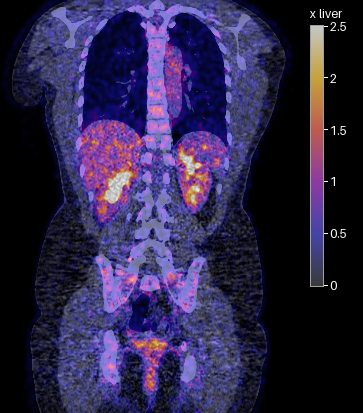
[18F]FDG PET/CT, coronal view; PET fused with CT.
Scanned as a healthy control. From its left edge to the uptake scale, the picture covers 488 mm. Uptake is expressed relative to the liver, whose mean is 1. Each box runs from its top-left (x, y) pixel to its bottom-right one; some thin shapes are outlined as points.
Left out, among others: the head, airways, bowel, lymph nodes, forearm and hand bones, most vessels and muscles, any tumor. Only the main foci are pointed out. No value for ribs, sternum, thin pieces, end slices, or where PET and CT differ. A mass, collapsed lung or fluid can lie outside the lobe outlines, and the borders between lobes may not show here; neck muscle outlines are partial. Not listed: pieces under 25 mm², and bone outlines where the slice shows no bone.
The plane lies in the back part of the trunk.
Left kidney, (178, 151) to (211, 213), mean uptake 1.7 times the liver's. Right kidney (96, 174) to (130, 220): above 2.5 times the liver's mean, the top of the scale. Liver (82, 120) to (139, 189): mean uptake on this slice 1.1 times the whole liver's mean. Left lower lobe, (171, 62) to (227, 144) and (182, 73) to (184, 78), mean uptake 0.3 times the liver's. The right lower lobe is at (82, 60) to (146, 137), mean uptake 0.4 times the liver's. The left upper lobe is at (168, 16) to (223, 77), mean uptake 0.3 times the liver's. Right upper lobe (84, 13) to (146, 72): mean uptake 0.3 times the liver's. The spleen is at (182, 133) to (224, 179), mean uptake 0.9 times the liver's. Aorta (165, 48) to (182, 119): mean uptake 0.9 times the liver's. Left deep back muscles (171, 237) to (189, 258) and (163, 0) to (178, 5): mean uptake 0.2 times the liver's. Right deep back muscles at (137, 0) to (150, 3). Left gluteus maximus (193, 287) to (238, 412): mean uptake 0.2 times the liver's. Right gluteus maximus (59, 287) to (100, 412): mean uptake 0.2 times the liver's. Left gluteus medius (198, 265) to (213, 307): mean uptake 0.2 times the liver's. Right gluteus medius (87, 262) to (101, 312): mean uptake 0.2 times the liver's. Left ilium (178, 256) to (204, 312): mean uptake 0.7 times the liver's. Left ischium (181, 340) to (195, 383): mean uptake 0.5 times the liver's. Right ilium (95, 253) to (120, 312): mean uptake 0.8 times the liver's. Right hip bone, (101, 330) to (119, 384), mean uptake 0.7 times the liver's. The sacrum is at (113, 264) to (159, 302) and (162, 267) to (184, 304), mean uptake 0.8 times the liver's. Left scapula outline (241, 15) (248, 16) (248, 20) (237, 34) (238, 53) (244, 60) (244, 69) (240, 69) (237, 65) (237, 42) (234, 34) (228, 28) (228, 26) (236, 25): mean uptake 0.4 times the liver's. Right scapula, outline (59, 7) (64, 7) (64, 15) (70, 21) (76, 22) (86, 19) (75, 29) (72, 47) (65, 46) (65, 41) (69, 36) (67, 26) (59, 18) (52, 15) (53, 10), mean uptake 0.4 times the liver's. The vertebrae (parts of 17 levels) are at (148, 0) to (163, 9) and (160, 4) to (177, 17) and (137, 6) to (152, 17) and (146, 21) to (167, 37) and (148, 40) to (164, 50) and (148, 51) to (163, 63) and (148, 64) to (162, 75) and (148, 76) to (163, 90) and (146, 89) to (165, 103) and (146, 104) to (167, 118) and (146, 119) to (170, 132) and (145, 135) to (171, 148) and (145, 152) to (151, 163) and (162, 152) to (171, 164) and (143, 171) to (149, 182) and (163, 173) to (168, 182) and outline (146, 189) (148, 189) (152, 201) (147, 217) (146, 202) (140, 201) (138, 198) (134, 197) (137, 193) (142, 193) and (157, 189) to (170, 207) and outline (142, 208) (145, 208) (144, 220) (146, 223) (149, 220) (156, 220) (159, 223) (162, 220) (160, 219) (162, 209) (164, 209) (168, 217) (175, 218) (175, 222) (166, 222) (165, 220) (162, 223) (161, 238) (159, 238) (153, 226) (149, 228) (147, 235) (142, 238) (141, 228) (143, 223) (140, 219) (136, 222) (135, 220) and (159, 209) to (161, 216) and (127, 214) to (131, 219) and (134, 228) to (140, 239) and outline (164, 230) (168, 230) (170, 244) (168, 244) (167, 239) (164, 240) (162, 255) (153, 245) (148, 245) (138, 255) (136, 246) (139, 242) (142, 243) (149, 239) (157, 240) (161, 243) and (127, 248) to (144, 263) and (157, 249) to (171, 266), mean uptake 0.8 times the liver's. The right ribs are at (128, 6) to (137, 11) and (96, 19) to (105, 28) and (141, 22) to (145, 28) and (85, 37) to (90, 46) and (81, 48) to (86, 58) and (79, 62) to (84, 71) and (79, 78) to (83, 88) and (78, 97) to (81, 106) and (78, 114) to (81, 125) and (76, 138) to (79, 150) and (140, 155) to (144, 162) and (80, 165) to (83, 178) and (88, 192) to (91, 201). The left ribs are at outline (179, 7) (191, 7) (192, 9) (195, 9) (198, 12) (200, 12) (205, 18) (200, 17) (194, 12) (181, 11) and (168, 22) to (174, 27) and (212, 28) to (219, 37) and (219, 44) to (225, 52) and (224, 62) to (228, 71) and (225, 76) to (230, 85) and (226, 92) to (230, 102) and (225, 111) to (228, 122) and (228, 133) to (230, 144) and (224, 160) to (227, 170) and (170, 160) to (173, 164) and (217, 185) to (220, 194).
Increased uptake in or close to the left kidney lies at (179, 152) to (200, 179), (190, 193) to (194, 203) and (192, 186) to (199, 191); highest among them: peak above 2.5 times the liver's mean, the top of the scale. On PET there is increased uptake at (104, 171) to (130, 203), in or next to the right kidney (peak above 2.5 times the liver's mean, the top of the scale).
There is also increased uptake at (153, 341) to (157, 345) (peak uptake 2.2 times the liver's mean).